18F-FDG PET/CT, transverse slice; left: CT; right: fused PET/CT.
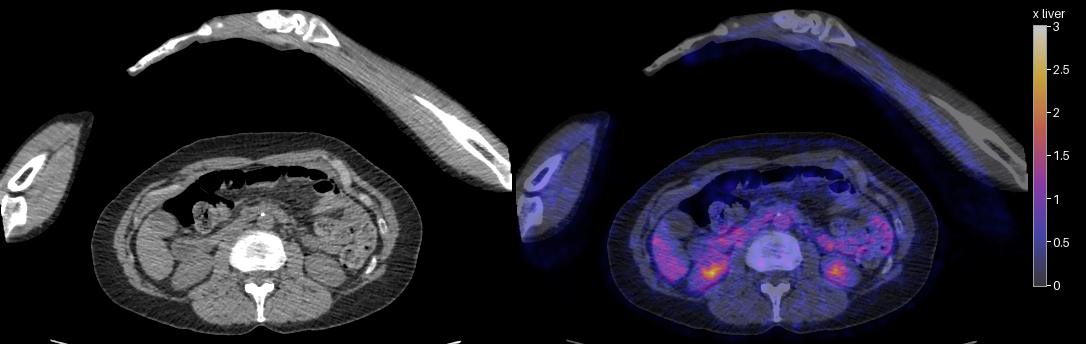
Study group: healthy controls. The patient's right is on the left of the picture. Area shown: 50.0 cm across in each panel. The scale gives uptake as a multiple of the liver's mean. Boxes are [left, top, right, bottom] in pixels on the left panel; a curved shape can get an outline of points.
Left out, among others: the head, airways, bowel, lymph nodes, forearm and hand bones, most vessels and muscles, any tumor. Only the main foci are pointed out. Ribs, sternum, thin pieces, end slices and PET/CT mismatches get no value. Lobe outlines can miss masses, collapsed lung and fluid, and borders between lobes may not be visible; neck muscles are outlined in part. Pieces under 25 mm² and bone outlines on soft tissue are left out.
Abdomen.
Gallbladder, [149, 210, 177, 235], mean uptake 0.1 times the liver's. The left kidney is at [305, 253, 347, 286], mean uptake 1.0 times the liver's. Right kidney, [170, 255, 212, 291], mean uptake 1.4 times the liver's. Liver, [135, 215, 172, 281] and [155, 206, 162, 211], mean uptake on this slice 0.9 times the whole liver's mean. Aorta, [256, 213, 274, 229], mean uptake 0.9 times the liver's. The left deep back muscles are at [266, 285, 327, 321], mean uptake 0.3 times the liver's. Right deep back muscles, [195, 290, 254, 321], mean uptake 0.2 times the liver's. The left psoas is at [288, 244, 300, 275], mean uptake 0.2 times the liver's. Right psoas, [214, 245, 230, 278], mean uptake 0.4 times the liver's. Vertebra: [231, 233, 285, 270] and outline 249,284 257,287 262,287 264,284 273,285 263,296 262,321 257,320 258,307 254,294 246,290 246,285. Left ribs at [378, 219, 385, 232] and [366, 259, 374, 272].
On PET there is increased uptake at [188, 268, 201, 276], in or next to the right kidney (peak uptake 2.8 times the liver's mean).